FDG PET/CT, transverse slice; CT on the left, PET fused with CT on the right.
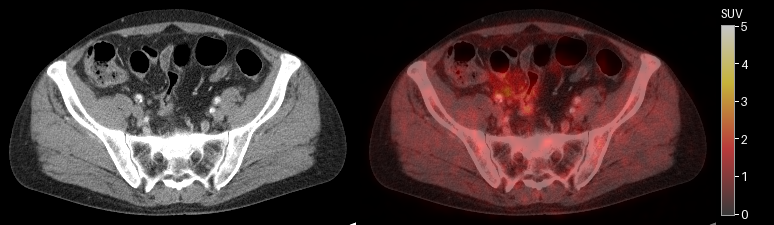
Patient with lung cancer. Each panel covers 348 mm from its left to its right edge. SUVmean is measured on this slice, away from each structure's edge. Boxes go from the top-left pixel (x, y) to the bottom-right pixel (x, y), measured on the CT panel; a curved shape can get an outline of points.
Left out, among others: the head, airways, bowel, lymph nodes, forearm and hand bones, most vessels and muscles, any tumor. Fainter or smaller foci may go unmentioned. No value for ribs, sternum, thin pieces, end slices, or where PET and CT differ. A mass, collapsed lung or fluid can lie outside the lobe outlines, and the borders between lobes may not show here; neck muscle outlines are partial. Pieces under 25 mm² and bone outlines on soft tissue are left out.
Pelvis.
Left iliac artery at (213, 96) to (220, 104). The right iliac artery is at (134, 94) to (141, 101). Left iliac vein: (213, 108) to (224, 121). Right iliac vein: (131, 104) to (143, 118). The left deep back muscles are at (184, 185) to (206, 201), SUVmean 0.7. Right deep back muscles, (150, 185) to (175, 203), SUVmean 0.8. Left gluteus maximus outline (298, 148) (307, 148) (312, 156) (303, 169) (264, 181) (240, 195) (227, 197) (233, 182) (248, 168): SUVmean 0.7. Right gluteus maximus, outline (42, 148) (72, 157) (121, 179) (129, 185) (136, 200) (114, 197) (51, 175) (40, 160), SUVmean 0.7. Left gluteus medius outline (304, 81) (313, 85) (317, 97) (317, 126) (313, 132) (304, 140) (271, 150) (255, 160) (245, 160) (251, 144) (298, 104) (299, 87): SUVmean 0.9. Right gluteus medius, (31, 96) to (110, 166), SUVmean 0.8. The left gluteus minimus is at outline (293, 74) (298, 74) (298, 87) (292, 107) (280, 121) (261, 129) (261, 125) (281, 106), SUVmean 0.9. Right gluteus minimus outline (48, 82) (55, 85) (66, 109) (90, 135) (71, 126) (54, 110) (48, 95): SUVmean 0.7. Left iliopsoas (219, 62) to (280, 126): SUVmean 0.9. Right iliopsoas (71, 77) to (130, 127): SUVmean 0.9. The left ilium is at outline (282, 54) (297, 57) (300, 66) (287, 79) (278, 109) (253, 130) (238, 169) (226, 184) (217, 189) (214, 177) (225, 160) (227, 134) (246, 125) (267, 103) (281, 73), SUVmean 1.2. Right ilium outline (57, 61) (66, 62) (67, 78) (84, 109) (105, 127) (121, 131) (126, 136) (124, 143) (138, 174) (136, 186) (131, 186) (119, 172) (104, 142) (68, 110) (59, 87) (48, 75) (48, 67): SUVmean 1.1. Sacrum (127, 133) to (227, 190): SUVmean 0.9.